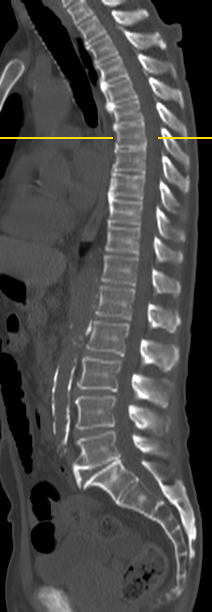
The yellow line on this side view shows where the following axial slice lies.
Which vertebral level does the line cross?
The line runs through the body of T7.
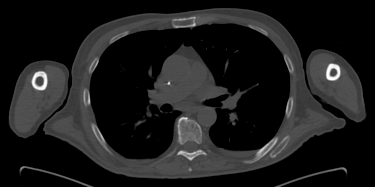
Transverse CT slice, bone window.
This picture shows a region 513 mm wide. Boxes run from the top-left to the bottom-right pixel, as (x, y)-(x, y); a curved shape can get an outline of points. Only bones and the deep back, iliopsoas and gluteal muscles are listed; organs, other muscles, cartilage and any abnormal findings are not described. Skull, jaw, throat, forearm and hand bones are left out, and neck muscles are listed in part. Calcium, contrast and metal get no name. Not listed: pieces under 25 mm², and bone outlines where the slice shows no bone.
T7 vertebra at (178, 119)-(201, 144) and (178, 150)-(205, 160). Left 4th rib: (248, 24)-(266, 34). The left 5th rib is at (283, 54)-(292, 72). Left 6th rib at (287, 97)-(292, 116). The left 7th rib is at outline (276, 136) (278, 136) (277, 141) (263, 156) (251, 161) (250, 163) (245, 161) (255, 158) (258, 151). Right 4th rib at (110, 31)-(129, 42). The right 5th rib is at (89, 57)-(98, 72). The right 6th rib is at (84, 88)-(89, 104). Right 7th rib at (91, 123)-(109, 152). The sternum is at (172, 16)-(197, 27). The left humerus is at (325, 63)-(340, 80). Right humerus at (31, 71)-(47, 90). Left scapula at (270, 136)-(288, 157). Left deep back muscles: (194, 157)-(221, 169). The right deep back muscles are at (163, 157)-(187, 170).